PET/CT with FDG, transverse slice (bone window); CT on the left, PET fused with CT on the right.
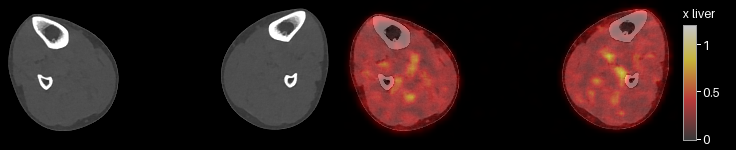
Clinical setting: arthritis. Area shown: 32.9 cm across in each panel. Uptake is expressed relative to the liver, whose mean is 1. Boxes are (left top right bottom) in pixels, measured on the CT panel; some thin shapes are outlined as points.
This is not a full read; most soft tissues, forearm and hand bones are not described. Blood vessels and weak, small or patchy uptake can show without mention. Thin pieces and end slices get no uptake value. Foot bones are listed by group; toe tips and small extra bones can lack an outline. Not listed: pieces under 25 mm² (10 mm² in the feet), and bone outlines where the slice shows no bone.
Lower legs.
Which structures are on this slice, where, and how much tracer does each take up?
Anatomy and uptake:
Left fibula: (284 72 297 88)
Right fibula: (37 74 53 90)
Left tibia: (267 9 306 42); mean uptake 0.1 times the liver's
Right tibia: (31 15 68 50); mean uptake 0.1 times the liver's